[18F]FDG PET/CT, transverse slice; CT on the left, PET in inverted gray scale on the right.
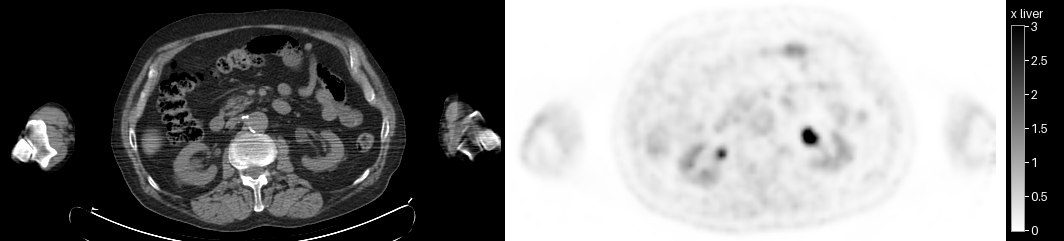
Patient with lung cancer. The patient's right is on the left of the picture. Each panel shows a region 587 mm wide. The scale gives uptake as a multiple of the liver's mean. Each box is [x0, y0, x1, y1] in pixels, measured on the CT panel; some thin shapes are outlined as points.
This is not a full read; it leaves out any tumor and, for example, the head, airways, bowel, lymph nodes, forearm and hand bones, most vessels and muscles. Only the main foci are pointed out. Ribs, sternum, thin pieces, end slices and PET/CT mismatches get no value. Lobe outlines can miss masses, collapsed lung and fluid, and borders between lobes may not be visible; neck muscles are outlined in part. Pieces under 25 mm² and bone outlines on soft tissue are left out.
The slice passes through the abdomen.
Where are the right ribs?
At [129, 134, 135, 149] and [148, 176, 157, 189].
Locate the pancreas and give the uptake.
At [222, 96, 250, 115]; about 0.6 x liver.
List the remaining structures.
IVC: [226, 118, 235, 126]
Aorta: [246, 111, 267, 131]; about 0.6 x liver
Right paraspinal muscles: [194, 190, 252, 221]; about 0.3 x liver
Left psoas muscle: [277, 140, 290, 170]
Vertebra: [229, 145, 273, 169] and [242, 175, 266, 211]
Liver: [141, 129, 161, 155]
Right psoas muscle: [222, 158, 232, 177]
Right kidney: [173, 143, 217, 184]; about 0.9 x liver
Right humerus: [27, 120, 55, 166]; about 0.2 x liver
Left ribs: [381, 126, 388, 137] and [354, 169, 368, 183]
Left humerus: [458, 144, 471, 158] and [470, 111, 478, 117]
Left kidney: [301, 130, 344, 170]; about 0.9 x liver
Left paraspinal muscles: [264, 180, 319, 216]; about 0.3 x liver
Increased uptake in or close to the right kidney lies at [214, 151, 219, 156]; up to 2.7 x liver.
There is increased uptake at [297, 129, 312, 143] (peak above the display maximum of 3 x liver).